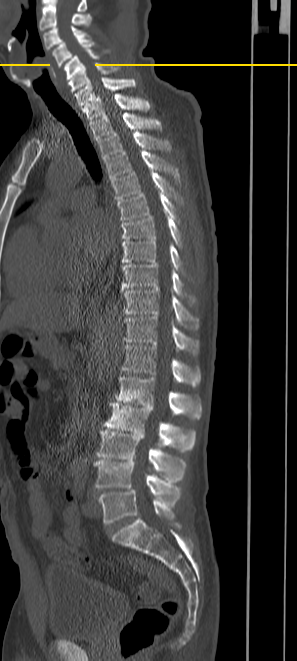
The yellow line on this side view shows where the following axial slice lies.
Level: C5.
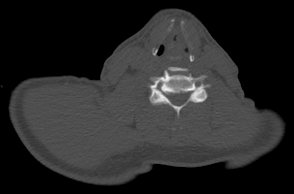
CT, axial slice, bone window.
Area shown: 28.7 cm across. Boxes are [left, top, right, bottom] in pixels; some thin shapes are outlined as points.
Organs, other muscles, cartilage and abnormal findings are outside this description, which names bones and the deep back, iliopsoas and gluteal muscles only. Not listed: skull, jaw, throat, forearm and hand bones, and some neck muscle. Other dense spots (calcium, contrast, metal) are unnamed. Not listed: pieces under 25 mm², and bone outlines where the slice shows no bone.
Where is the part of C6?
At [150, 87, 182, 112].
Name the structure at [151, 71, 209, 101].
C5.
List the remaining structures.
Part of C4: [168, 67, 187, 70]
Left paraspinal muscles (part): [185, 110, 201, 129]
Right paraspinal muscles (part): [142, 116, 162, 132]